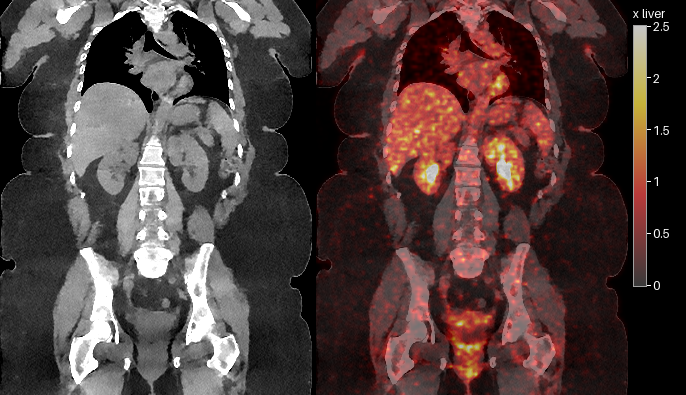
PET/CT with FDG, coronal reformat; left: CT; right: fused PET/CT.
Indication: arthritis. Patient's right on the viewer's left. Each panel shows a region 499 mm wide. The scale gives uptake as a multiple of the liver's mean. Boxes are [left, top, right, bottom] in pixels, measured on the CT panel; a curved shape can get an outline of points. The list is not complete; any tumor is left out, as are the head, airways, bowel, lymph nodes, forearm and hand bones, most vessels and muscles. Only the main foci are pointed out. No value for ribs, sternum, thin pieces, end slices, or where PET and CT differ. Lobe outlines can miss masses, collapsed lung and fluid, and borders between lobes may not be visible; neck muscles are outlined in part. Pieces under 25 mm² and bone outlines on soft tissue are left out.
The plane lies in the middle of the trunk.
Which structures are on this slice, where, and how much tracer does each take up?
The left adrenal is at [169, 126, 172, 130]. Left kidney [168, 134, 207, 190]: about 1.4 x liver. The right kidney is at [96, 141, 137, 193], about 1.2 x liver. The liver is at [71, 81, 146, 175], mean uptake on this slice 1.0 times the whole liver's mean. Lower lobe of the left lung, [173, 81, 228, 103], about 0.2 x liver. Lower lobe of the right lung, outline 91,70 117,70 140,74 140,83 150,89 151,110 147,110 137,91 130,88 129,85 119,83 116,80 95,80 81,91 84,72, about 0.2 x liver. Middle lobe of the right lung, [84, 59, 130, 71], about 0.2 x liver. The upper lobe of the left lung is at [171, 11, 228, 84], about 0.2 x liver. Upper lobe of the right lung [86, 10, 145, 63]: about 0.3 x liver. The pancreas is at [196, 129, 213, 145], about 0.4 x liver. Spleen, [208, 101, 235, 149] and [189, 97, 203, 101], about 0.8 x liver. Stomach with its contents [169, 104, 199, 124]: about 0.8 x liver. Heart muscle [179, 80, 187, 90]: up to 2.4 x liver. Left atrium, [144, 64, 172, 85], about 0.7 x liver. Aorta [154, 96, 171, 130] and [160, 30, 177, 43]: about 0.8 x liver. The pulmonary artery is at [169, 45, 182, 55] and [132, 54, 149, 63], about 0.9 x liver. The left gluteus maximus is at [241, 305, 246, 324]. Left gluteus medius [208, 252, 243, 331]: about 0.2 x liver. Right gluteus medius, [56, 256, 88, 343], about 0.2 x liver. The left gluteus minimus is at outline 211,300 217,309 224,330 219,330 218,324 214,319 210,305. Right gluteus minimus outline 91,286 93,287 93,305 90,315 79,333 74,334 77,324 82,318 85,300: about 0.2 x liver. The left psoas muscle is at [166, 174, 181, 228], about 0.2 x liver. Right psoas muscle, [119, 177, 137, 249], about 0.1 x liver. Right iliacus muscle at [98, 256, 112, 278]. Left iliac bone and acetabulum [185, 242, 213, 343]: about 0.5 x liver. Left ischiopubic ramus at [172, 355, 179, 366]. Right iliac bone and acetabulum, outline 86,246 89,247 90,253 96,262 98,274 111,289 111,313 117,327 117,343 114,339 113,331 110,331 101,321 93,323 90,319 95,289 87,265 79,253 79,250, about 0.4 x liver. Right ischiopubic ramus: [124, 357, 130, 369]. Sacrum at [142, 269, 164, 276]. Left femur, [197, 321, 238, 375], about 0.4 x liver. Right femur, [69, 319, 111, 384], about 0.3 x liver. Left scapula, [222, 0, 249, 20], about 0.5 x liver. Right scapula [56, 1, 82, 23]: about 0.4 x liver. Vertebrae (parts of 10 levels), [142, 0, 165, 5] and [144, 6, 164, 18] and [149, 19, 160, 28] and [149, 139, 158, 144] and [140, 145, 164, 163] and [138, 166, 164, 183] and [138, 186, 163, 204] and [140, 209, 144, 219] and [158, 210, 165, 219] and [158, 229, 167, 238] and [136, 230, 144, 238] and [142, 242, 146, 244] and [133, 247, 171, 268], about 0.7 x liver. The right ribs are at [115, 7, 139, 19] and [93, 27, 101, 34] and [84, 42, 89, 49] and [80, 54, 85, 60] and [80, 65, 84, 73] and [77, 81, 82, 90] and [74, 101, 79, 110] and [70, 124, 74, 134] and [66, 145, 70, 156] and [70, 171, 74, 183] and [82, 192, 84, 196]. The left ribs are at outline 171,6 184,7 186,10 193,12 195,18 192,15 188,15 187,13 184,13 179,9 168,10 and [207, 24, 215, 30] and [219, 39, 224, 44] and [223, 50, 229, 56] and [226, 61, 231, 69] and [228, 80, 231, 89] and [229, 99, 234, 109] and [233, 120, 238, 130] and [238, 144, 241, 156] and [235, 172, 238, 184] and [221, 190, 226, 198].
On PET there is increased uptake at [172, 151, 177, 158], [180, 154, 195, 189] and [182, 145, 187, 151], in or next to the left kidney (brightest of these: peak above the display maximum of 2.5 x liver). On PET there is increased uptake at [105, 172, 108, 178] and [110, 164, 121, 183], in or next to the right kidney (brightest of these: peak above the display maximum of 2.5 x liver).
There is increased uptake at [150, 345, 156, 350], [142, 345, 147, 348], [141, 322, 145, 324] and [158, 345, 161, 348] (brightest of these: peak above the display maximum of 2.5 x liver).